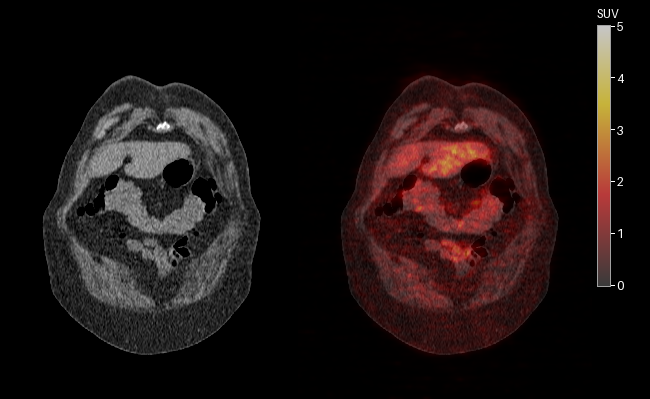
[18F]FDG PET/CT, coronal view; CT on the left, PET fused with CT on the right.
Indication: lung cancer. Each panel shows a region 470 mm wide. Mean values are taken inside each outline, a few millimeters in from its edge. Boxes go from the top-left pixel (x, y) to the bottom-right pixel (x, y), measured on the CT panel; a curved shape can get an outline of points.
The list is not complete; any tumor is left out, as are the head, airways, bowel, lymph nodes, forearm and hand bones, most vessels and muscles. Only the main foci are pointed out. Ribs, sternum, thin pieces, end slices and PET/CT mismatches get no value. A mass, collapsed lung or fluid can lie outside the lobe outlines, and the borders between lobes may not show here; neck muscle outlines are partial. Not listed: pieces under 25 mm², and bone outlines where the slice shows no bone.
The plane lies in the front part of the trunk.
[{"structure": "liver", "location": "(87, 142) to (189, 177)", "uptake": "SUVmean 1.9"}, {"structure": "stomach", "location": "(161, 157) to (195, 186)", "uptake": "SUVmean 0.2"}]